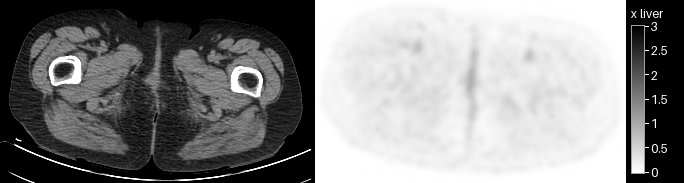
FDG PET/CT, transverse slice; left: CT; right: PET, darker meaning more uptake.
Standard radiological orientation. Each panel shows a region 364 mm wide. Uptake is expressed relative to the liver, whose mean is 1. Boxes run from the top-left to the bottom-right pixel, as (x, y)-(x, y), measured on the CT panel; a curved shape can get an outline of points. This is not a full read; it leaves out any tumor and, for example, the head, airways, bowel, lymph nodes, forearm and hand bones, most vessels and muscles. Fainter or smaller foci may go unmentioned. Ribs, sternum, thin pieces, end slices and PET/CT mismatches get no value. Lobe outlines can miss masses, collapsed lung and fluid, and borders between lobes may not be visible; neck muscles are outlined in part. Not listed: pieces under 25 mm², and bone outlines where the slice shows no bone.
Level of the upper thighs, below the pelvic bones.
| Structure | Location | Uptake |
|---|---|---|
| left gluteus maximus | (182, 109)-(263, 159) | about 0.2 x liver |
| right gluteus maximus | (46, 101)-(123, 152) | about 0.3 x liver |
| right iliopsoas muscle | (79, 54)-(85, 62) | - |
| left femur | (231, 66)-(262, 97) | about 0.2 x liver |
| right femur | (48, 56)-(81, 85) | about 0.3 x liver |